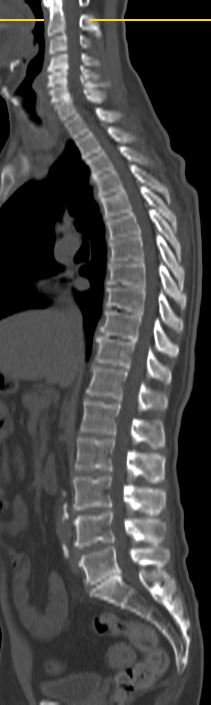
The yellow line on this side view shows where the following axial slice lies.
The line crosses the C2 vertebral body.
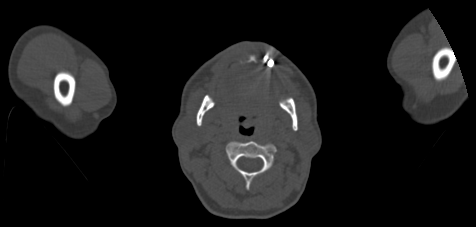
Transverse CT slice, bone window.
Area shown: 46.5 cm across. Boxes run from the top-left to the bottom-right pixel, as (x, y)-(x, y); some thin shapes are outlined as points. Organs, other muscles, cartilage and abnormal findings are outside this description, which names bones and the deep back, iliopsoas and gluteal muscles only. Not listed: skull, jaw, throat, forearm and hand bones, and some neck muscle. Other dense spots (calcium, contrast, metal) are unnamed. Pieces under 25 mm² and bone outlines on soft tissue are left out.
Anatomy:
- C2 vertebra: (226, 142)-(276, 189)
- Left humerus: (432, 46)-(455, 82)
- Right humerus: (53, 70)-(75, 107)